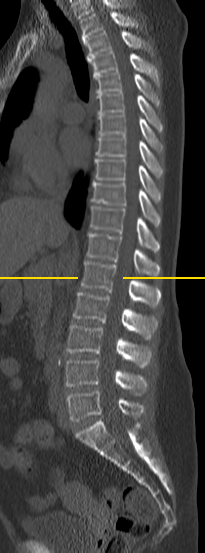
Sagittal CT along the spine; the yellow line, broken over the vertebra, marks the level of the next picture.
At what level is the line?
The slice is at L1.
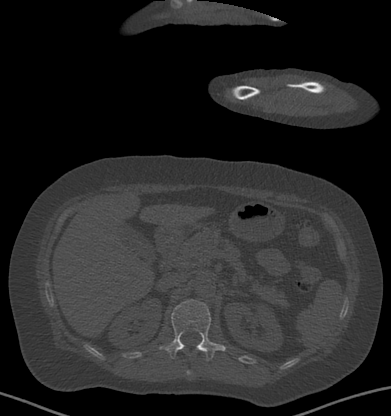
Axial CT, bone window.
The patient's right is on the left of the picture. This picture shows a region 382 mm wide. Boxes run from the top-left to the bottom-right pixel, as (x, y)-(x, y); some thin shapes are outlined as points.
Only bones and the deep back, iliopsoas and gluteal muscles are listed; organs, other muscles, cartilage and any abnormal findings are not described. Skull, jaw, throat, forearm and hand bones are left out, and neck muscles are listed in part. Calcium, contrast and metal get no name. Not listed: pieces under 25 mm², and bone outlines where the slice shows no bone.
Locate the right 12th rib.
At (122, 352)-(141, 357).
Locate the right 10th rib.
At (45, 281)-(53, 305).
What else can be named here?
Left psoas: (216, 323)-(219, 333)
Right deep back muscles: (116, 354)-(185, 379)
Left 11th rib: (280, 358)-(299, 368)
Left 12th rib: (239, 355)-(255, 364)
L1 vertebra: (159, 298)-(225, 359)
Right psoas: (162, 324)-(168, 337)
Right 11th rib: (85, 343)-(102, 357)
Left 10th rib: (340, 297)-(349, 317)
Left deep back muscles: (197, 354)-(265, 385)